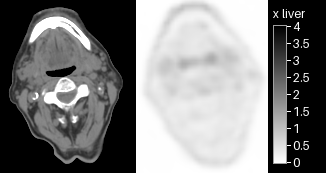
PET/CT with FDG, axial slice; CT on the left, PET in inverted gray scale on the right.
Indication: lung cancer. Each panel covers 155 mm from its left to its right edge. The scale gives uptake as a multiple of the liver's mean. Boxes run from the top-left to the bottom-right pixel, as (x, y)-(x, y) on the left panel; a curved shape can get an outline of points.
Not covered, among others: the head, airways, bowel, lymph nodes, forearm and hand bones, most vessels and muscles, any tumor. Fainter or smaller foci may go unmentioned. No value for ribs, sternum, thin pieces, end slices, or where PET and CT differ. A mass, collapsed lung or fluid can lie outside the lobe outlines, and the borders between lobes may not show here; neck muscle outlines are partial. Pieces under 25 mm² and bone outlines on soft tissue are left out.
Level of the middle cervical spine.
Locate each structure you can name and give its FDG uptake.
The cervical vertebrae (parts of three levels) are at outline (61, 78) (71, 80) (74, 88) (56, 92) (55, 97) (60, 102) (68, 104) (79, 91) (87, 91) (87, 95) (80, 97) (67, 110) (45, 101) (45, 96) (49, 96) (55, 90) and (78, 85)-(87, 91) and (72, 116)-(76, 122).